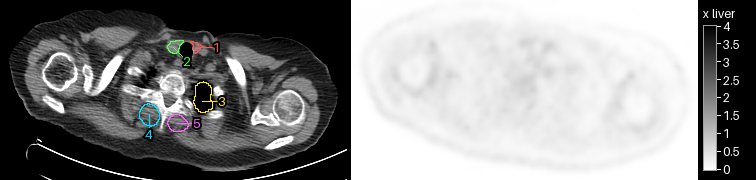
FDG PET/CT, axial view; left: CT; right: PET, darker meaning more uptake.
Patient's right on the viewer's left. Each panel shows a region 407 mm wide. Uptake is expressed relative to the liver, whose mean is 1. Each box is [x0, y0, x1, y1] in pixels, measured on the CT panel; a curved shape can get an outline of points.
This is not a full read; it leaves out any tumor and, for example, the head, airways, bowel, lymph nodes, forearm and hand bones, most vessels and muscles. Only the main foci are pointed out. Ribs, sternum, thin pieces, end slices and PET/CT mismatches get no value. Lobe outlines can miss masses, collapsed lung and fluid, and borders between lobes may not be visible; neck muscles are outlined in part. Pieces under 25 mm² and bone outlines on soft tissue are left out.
Level of the thoracic inlet.
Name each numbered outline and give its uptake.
1: left thyroid lobe
2: right thyroid lobe
3: left upper lobe
4: right deep back muscles, mean uptake 0.4 times the liver's
5: left deep back muscles, mean uptake 0.4 times the liver's
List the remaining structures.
Left clavicle: [229, 60, 245, 86]
Right clavicle: outline 116,58 118,64 106,86 94,95 85,94
Left humerus: [272, 90, 305, 127]; mean uptake 0.1 times the liver's
Right humerus: [43, 53, 77, 90]; mean uptake 0.2 times the liver's
Left scapula: [252, 106, 279, 125] and [268, 135, 293, 148]
Right scapula: [82, 66, 92, 92] and [44, 94, 62, 111]
Vertebrae (parts of two levels): [160, 75, 184, 94] and outline 157,92 161,94 165,107 170,107 180,99 190,111 190,115 177,112 169,114 164,119 160,131 160,109 155,104 143,100 144,97; mean uptake 0.7 times the liver's
Right ribs: [128, 67, 142, 75] and [125, 86, 151, 97]
Left ribs: [213, 85, 222, 96] and [185, 98, 191, 107] and [208, 108, 225, 117]